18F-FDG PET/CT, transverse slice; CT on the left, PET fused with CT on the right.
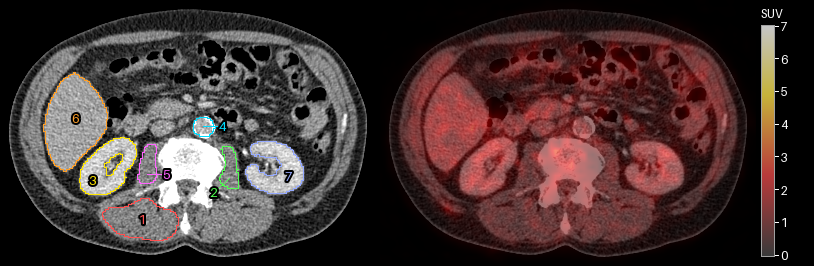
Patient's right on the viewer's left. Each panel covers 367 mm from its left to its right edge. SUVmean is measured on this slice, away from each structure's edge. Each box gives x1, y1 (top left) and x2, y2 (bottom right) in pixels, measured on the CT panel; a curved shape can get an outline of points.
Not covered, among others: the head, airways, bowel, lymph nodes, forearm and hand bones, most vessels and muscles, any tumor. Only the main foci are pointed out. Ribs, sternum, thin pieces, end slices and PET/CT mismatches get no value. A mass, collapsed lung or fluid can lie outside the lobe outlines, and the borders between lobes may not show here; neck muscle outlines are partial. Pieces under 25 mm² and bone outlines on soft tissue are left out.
The slice passes through the abdomen.
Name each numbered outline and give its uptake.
1: right deep back muscles, SUVmean about 0.9
2: left psoas, SUVmean about 1.1
3: right kidney, SUVmean about 1.9
4: aorta, SUVmean about 1.4
5: right psoas, SUVmean about 1.0
6: liver, SUVmean about 1.8
7: left kidney, SUVmean about 1.6
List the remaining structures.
Pancreas: x1=148 y1=98 x2=187 y2=117; SUVmean about 1.7
Inferior vena cava: x1=151 y1=120 x2=173 y2=136; SUVmean about 1.4
Left deep back muscles: x1=194 y1=200 x2=267 y2=240; SUVmean about 1.0
Vertebrae (parts of two levels): x1=136 y1=138 x2=223 y2=206 and x1=168 y1=192 x2=178 y2=203 and x1=191 y1=194 x2=203 y2=203 and x1=180 y1=214 x2=189 y2=231; SUVmean about 1.7